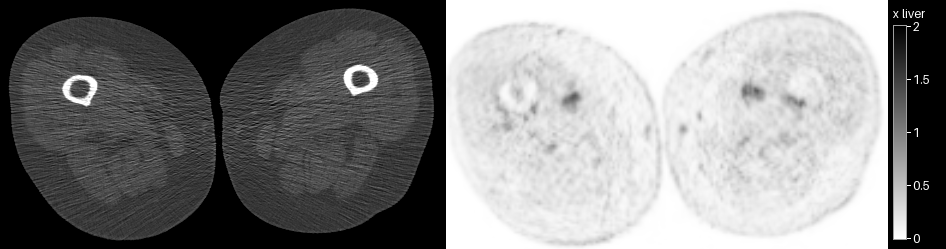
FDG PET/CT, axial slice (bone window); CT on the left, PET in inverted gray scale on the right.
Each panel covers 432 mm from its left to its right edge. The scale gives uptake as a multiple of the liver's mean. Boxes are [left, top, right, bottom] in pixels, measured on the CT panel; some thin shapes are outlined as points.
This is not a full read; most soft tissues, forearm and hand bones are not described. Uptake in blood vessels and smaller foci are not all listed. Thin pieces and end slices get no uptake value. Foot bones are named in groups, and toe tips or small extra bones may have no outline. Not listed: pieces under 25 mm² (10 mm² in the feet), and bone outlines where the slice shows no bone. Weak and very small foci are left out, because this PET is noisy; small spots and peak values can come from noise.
Thighs.
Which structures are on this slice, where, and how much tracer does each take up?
| Structure | Location | Uptake |
|---|---|---|
| left femur | [342, 64, 378, 95] | mean uptake 0.2 times the liver's |
| right femur | [61, 74, 98, 106] | mean uptake 0.2 times the liver's |